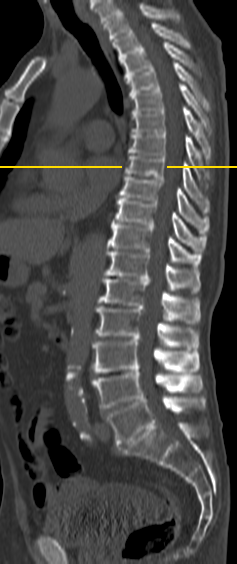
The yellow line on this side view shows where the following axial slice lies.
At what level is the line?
The line runs through the body of T8.
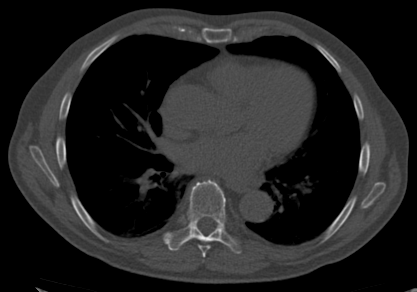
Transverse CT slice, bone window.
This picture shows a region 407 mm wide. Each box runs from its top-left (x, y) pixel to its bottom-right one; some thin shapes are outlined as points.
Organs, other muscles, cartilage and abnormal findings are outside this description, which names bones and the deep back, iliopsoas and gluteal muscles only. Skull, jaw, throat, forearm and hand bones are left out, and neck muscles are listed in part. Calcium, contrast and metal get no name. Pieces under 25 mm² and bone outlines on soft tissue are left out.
Anatomy:
- Part of T7: (198, 245) to (209, 255)
- T8: (167, 181) to (240, 252)
- Left rib 5: (317, 45) to (340, 72)
- Left rib 6: (353, 95) to (363, 120)
- Left rib 7: (358, 142) to (368, 175)
- Left rib 8: outline (353, 198) (354, 203) (345, 220) (336, 231) (320, 243) (330, 225)
- Right rib 5: (81, 38) to (114, 71)
- Right rib 6: (59, 93) to (69, 120)
- Right rib 7: (56, 138) to (65, 169)
- Right rib 8: outline (72, 196) (77, 198) (83, 209) (88, 213) (98, 234) (108, 241) (99, 238) (79, 217) (72, 203) and (162, 232) to (173, 243)
- Sternum: (201, 27) to (232, 42)
- Left scapula: (361, 182) to (385, 207)
- Right scapula: outline (31, 146) (36, 146) (41, 151) (47, 166) (57, 181) (57, 186) (52, 183) (34, 160) (30, 151)
- Left paraspinal muscles: (209, 245) to (260, 269)
- Right paraspinal muscles: (147, 244) to (199, 266)